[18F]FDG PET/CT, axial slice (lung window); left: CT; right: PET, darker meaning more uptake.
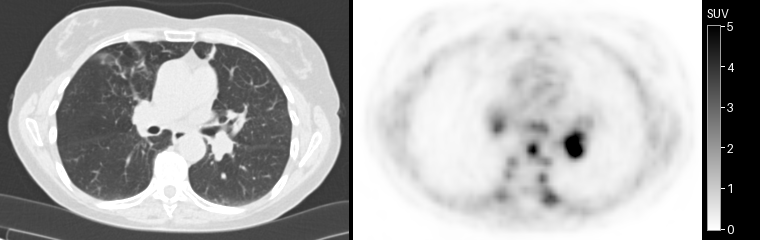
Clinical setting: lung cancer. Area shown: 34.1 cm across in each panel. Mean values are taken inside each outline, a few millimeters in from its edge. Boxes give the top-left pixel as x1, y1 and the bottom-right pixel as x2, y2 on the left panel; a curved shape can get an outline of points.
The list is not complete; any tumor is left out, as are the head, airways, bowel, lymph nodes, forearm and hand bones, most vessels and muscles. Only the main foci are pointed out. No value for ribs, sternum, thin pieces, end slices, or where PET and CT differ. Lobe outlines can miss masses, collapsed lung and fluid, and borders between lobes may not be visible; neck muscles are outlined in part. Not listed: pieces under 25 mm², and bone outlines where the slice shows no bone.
Thoracic level.
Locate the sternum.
At x1=164 y1=31 x2=194 y2=40.
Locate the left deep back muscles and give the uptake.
At x1=174 y1=205 x2=210 y2=221; SUVmean 0.7.
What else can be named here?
Right lower lobe: x1=57 y1=128 x2=172 y2=200; SUVmean 0.3
Aorta: x1=157 y1=62 x2=187 y2=94 and x1=179 y1=135 x2=204 y2=161; SUVmean 1.1
Left scapula: x1=300 y1=133 x2=321 y2=165
Right ribs: x1=93 y1=39 x2=113 y2=52 and x1=59 y1=78 x2=69 y2=92 and x1=50 y1=101 x2=58 y2=114 and x1=50 y1=127 x2=56 y2=143 and x1=57 y1=164 x2=72 y2=190 and outline 152,181 155,183 155,189 139,203 126,207 104,207 99,204 132,198 143,192
Right upper lobe: x1=56 y1=41 x2=192 y2=147; SUVmean 0.3
Right deep back muscles: x1=134 y1=202 x2=164 y2=218; SUVmean 0.9
Left lower lobe: x1=188 y1=144 x2=289 y2=206; SUVmean 0.4 outside the foci
Right scapula: x1=26 y1=119 x2=41 y2=144
Left upper lobe: x1=193 y1=41 x2=292 y2=149; SUVmean 0.3
Pulmonary artery: outline 199,67 210,68 215,75 215,87 207,100 185,110 170,123 150,126 139,123 145,111 180,98 190,84 193,71 and x1=222 y1=139 x2=230 y2=149; SUVmean 1.2
Vertebrae (parts of two levels): x1=156 y1=151 x2=180 y2=169 and outline 182,162 186,165 186,172 181,179 181,192 190,201 171,200 177,192 176,185 172,183 165,183 161,188 166,200 154,197 161,181 157,171 164,179 173,171 181,175 184,168 179,164 and x1=164 y1=204 x2=175 y2=214
Left ribs: x1=233 y1=39 x2=269 y2=67 and x1=284 y1=87 x2=293 y2=101 and x1=290 y1=111 x2=298 y2=124 and x1=290 y1=139 x2=297 y2=158 and x1=270 y1=176 x2=286 y2=198 and outline 186,182 203,200 241,211 210,211 197,205 184,191
A focus of increased uptake lies in the left lung field, in or next to the left lower lobe, at x1=209 y1=129 x2=231 y2=158; peak above SUV 5, the top of the scale. A focus of increased uptake lies in the chest, near the midline, next to the aorta and the spine, at x1=174 y1=145 x2=182 y2=153; peak above SUV 5, the top of the scale. A focus of increased uptake lies at the edge of the left lower lobe, at x1=193 y1=191 x2=203 y2=199; peak SUV 3.3 in this picture. A focus of increased uptake lies at the edge of the left lower lobe, at x1=187 y1=175 x2=191 y2=181; peak SUV 3.1 in this picture. A focus of increased uptake lies in the chest, left of the midline, at x1=178 y1=124 x2=193 y2=130; peak SUV 2.9 in this picture.